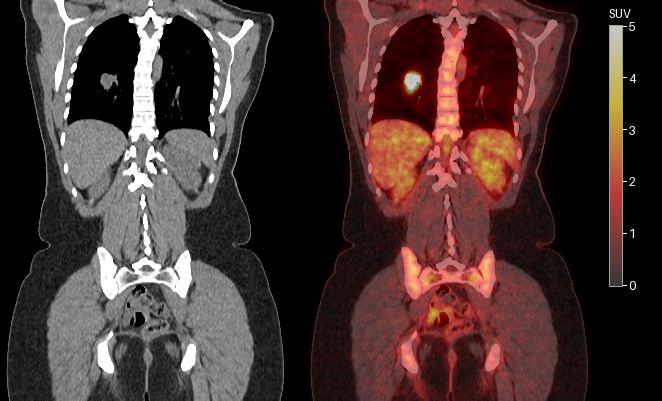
[18F]FDG PET/CT, coronal reformat; CT on the left, PET fused with CT on the right.
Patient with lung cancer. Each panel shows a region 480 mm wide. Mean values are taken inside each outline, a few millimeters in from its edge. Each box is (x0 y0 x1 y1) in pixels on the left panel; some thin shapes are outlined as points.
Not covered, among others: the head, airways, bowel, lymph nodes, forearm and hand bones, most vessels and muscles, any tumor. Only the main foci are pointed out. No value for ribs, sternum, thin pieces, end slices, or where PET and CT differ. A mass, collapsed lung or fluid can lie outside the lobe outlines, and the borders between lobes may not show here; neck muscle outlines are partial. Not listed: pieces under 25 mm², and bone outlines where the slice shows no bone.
The plane lies in the back part of the trunk.
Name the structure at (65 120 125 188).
Liver, SUVmean 2.4.
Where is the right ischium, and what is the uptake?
At (98 341 112 372); SUVmean 1.9.
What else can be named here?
Right gluteus medius: (91 255 98 276)
Left ilium: (174 251 190 297); SUVmean 2.2
Left kidney: (170 150 200 188); SUVmean 2.9, above the liver
Left upper lobe: (159 17 213 72); SUVmean 0.7, well below the liver
Right ribs: (129 19 133 21) and (86 26 93 35) and (137 30 140 36) and (76 47 81 55) and (71 64 76 72) and (68 79 72 87) and (65 94 69 102) and (65 109 69 117) and (61 133 64 145) and (124 150 129 160) and (63 163 67 171) and (72 187 76 196)
Right ilium: (98 247 117 299); SUVmean 2.4
Left deep back muscles: (146 172 183 263) and (154 0 169 16); SUVmean 0.8
Left ribs: (166 19 170 23) and (204 30 211 40) and (159 30 161 36) and (212 49 215 57) and (214 64 217 70) and (214 77 217 85) and (213 90 215 98) and (210 105 213 115) and (210 124 213 134) and (154 129 157 136) and (213 150 215 158) and (155 152 162 160) and (209 174 213 181)
Vertebrae (parts of 17 levels): (148 0 151 5) and (143 9 154 18) and (132 17 146 27) and (152 19 165 27) and (140 32 158 46) and (139 45 156 59) and (135 56 152 70) and (133 69 151 81) and (133 84 152 95) and (133 97 154 110) and (132 112 154 126) and (130 127 154 141) and (130 146 135 156) and (145 146 154 170) and outline 132,161 135,165 135,170 139,174 140,172 144,174 145,179 148,180 148,185 141,183 132,188 135,179 134,174 123,173 123,171 129,168 and (150 163 156 171) and (129 184 131 188) and (141 195 144 207) and (143 214 146 228) and (143 232 148 244) and (145 245 150 254); SUVmean 2.3
Right lower lobe: (68 49 138 136); SUVmean 0.7, well below the liver
Spleen: (165 129 212 166); SUVmean 2.6, similar to the liver
Aorta: (154 58 161 80)
Right deep back muscles: (103 186 142 263) and (129 0 146 16); SUVmean 0.8
Left scapula: outline 247,19 249,21 251,21 251,25 248,28 247,31 240,37 239,40 236,41 233,47 232,61 229,66 229,96 224,108 220,111 220,107 224,95 224,90 226,87 227,73 231,59 231,49 228,43 225,40 223,40 220,35 217,35 217,34 222,34 223,36 227,37 234,36 235,34 238,33 240,28 243,25 243,22 246,21; SUVmean 0.9
Left gluteus maximus: (188 262 248 400); SUVmean 0.6
Right upper lobe: (80 15 138 59); SUVmean 0.6, well below the liver
Right scapula: outline 55,0 63,0 64,12 70,19 81,19 82,17 82,21 72,23 65,32 62,72 57,89 55,87 55,69 62,55 65,24 59,14; SUVmean 0.8
Right gluteus maximus: (49 266 103 400); SUVmean 0.6
Right hip bone: (108 332 111 338)
Left ischium: (181 345 194 370); SUVmean 1.6
Left lower lobe: (155 51 213 138); SUVmean 0.9, well below the liver
Sacrum: (115 257 177 291); SUVmean 2.2
A focus of increased uptake lies in the right lung field, in or next to the right lower lobe, at (100 71 115 93); peak above SUV 5, the top of the scale.